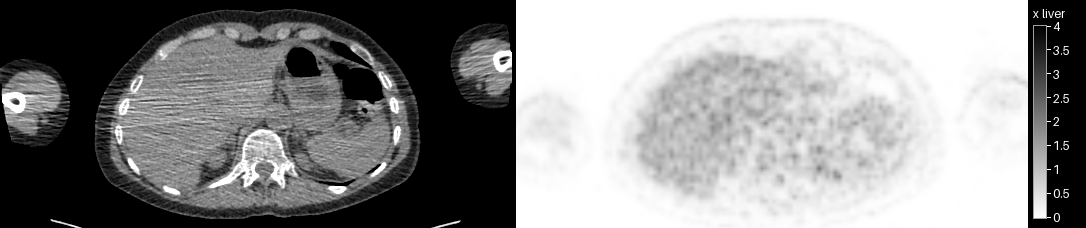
18F-FDG PET/CT, axial slice; left: CT; right: PET, darker meaning more uptake.
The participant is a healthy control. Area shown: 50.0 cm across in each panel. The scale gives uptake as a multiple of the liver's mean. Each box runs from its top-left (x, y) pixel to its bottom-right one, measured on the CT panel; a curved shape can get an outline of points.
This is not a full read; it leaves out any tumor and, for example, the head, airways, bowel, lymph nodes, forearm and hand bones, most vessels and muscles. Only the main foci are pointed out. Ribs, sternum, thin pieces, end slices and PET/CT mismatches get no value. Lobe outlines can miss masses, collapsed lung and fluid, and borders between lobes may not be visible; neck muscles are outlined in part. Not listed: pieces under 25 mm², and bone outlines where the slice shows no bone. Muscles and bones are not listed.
Abdomen.
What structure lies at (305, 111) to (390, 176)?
Spleen, mean uptake 0.7 times the liver's.
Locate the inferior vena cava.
At (232, 117) to (244, 130).
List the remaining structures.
Left lower lobe: (336, 46) to (366, 64)
Left upper lobe: (332, 43) to (343, 48)
Stomach: (284, 46) to (343, 136); mean uptake 0.6 times the liver's
Right adrenal gland: (227, 132) to (235, 154)
Aorta: (265, 108) to (291, 130); mean uptake 0.9 times the liver's
Liver: (124, 39) to (292, 188); mean uptake on this slice 1.0 times the whole liver's mean